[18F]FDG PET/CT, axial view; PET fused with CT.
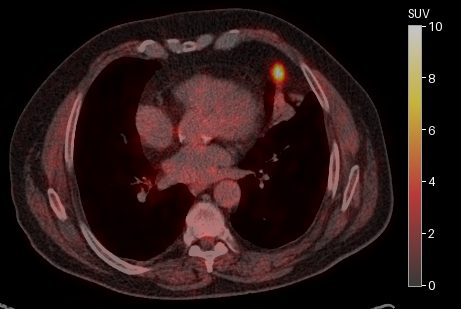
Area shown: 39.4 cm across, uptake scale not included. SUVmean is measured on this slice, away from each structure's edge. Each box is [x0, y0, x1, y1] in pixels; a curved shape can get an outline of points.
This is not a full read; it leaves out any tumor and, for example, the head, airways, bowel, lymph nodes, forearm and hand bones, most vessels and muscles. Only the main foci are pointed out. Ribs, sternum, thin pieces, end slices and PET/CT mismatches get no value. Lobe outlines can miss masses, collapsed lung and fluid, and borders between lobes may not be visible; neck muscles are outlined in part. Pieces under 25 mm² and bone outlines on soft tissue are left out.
Thoracic level.
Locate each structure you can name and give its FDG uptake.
| Structure | Location | Uptake |
|---|---|---|
| left lower lobe | [230, 100, 328, 247] | SUVmean 0.4 |
| right lower lobe | [76, 165, 192, 259] | SUVmean 0.4 |
| right middle lobe | [75, 58, 158, 171] | SUVmean 0.4 |
| left upper lobe | [250, 122, 283, 156] and [266, 85, 274, 113] and [289, 94, 317, 113] | - |
| myocardium | [206, 85, 263, 144] | SUVmean 1.2 |
| left atrium | [167, 143, 229, 182] | SUVmean 1.5 |
| right atrium | [133, 102, 174, 148] | SUVmean 1.4 |
| left ventricle | [232, 103, 248, 125] and [207, 118, 217, 133] | - |
| right ventricle | [170, 72, 237, 111] | SUVmean 1.2 |
| aorta | [213, 180, 240, 207] and [178, 115, 203, 142] | SUVmean 1.7 |
| left deep back muscles | [216, 255, 261, 274] | SUVmean 1.0 |
| right deep back muscles | [162, 259, 205, 282] | SUVmean 1.1 |
| left scapula | [342, 166, 358, 210] | - |
| right scapula | [48, 189, 66, 220] | - |
| sternum | [177, 42, 199, 51] | - |
| vertebrae (parts of three levels) | [186, 211, 225, 239] and [216, 243, 223, 248] and [189, 246, 226, 259] and [206, 260, 212, 271] | - |
| right ribs | [65, 97, 80, 168] and outline 82,226 102,248 122,262 149,270 126,273 113,267 96,253 85,238 and [185, 236, 188, 244] | - |
| left ribs | outline 301,65 308,68 325,95 328,111 319,104 and [329, 145, 338, 197] and [225, 231, 232, 248] | - |
A focus of increased uptake lies in the chest, left of the midline, at [270, 62, 286, 84]; peak above SUV 10, the top of the scale.